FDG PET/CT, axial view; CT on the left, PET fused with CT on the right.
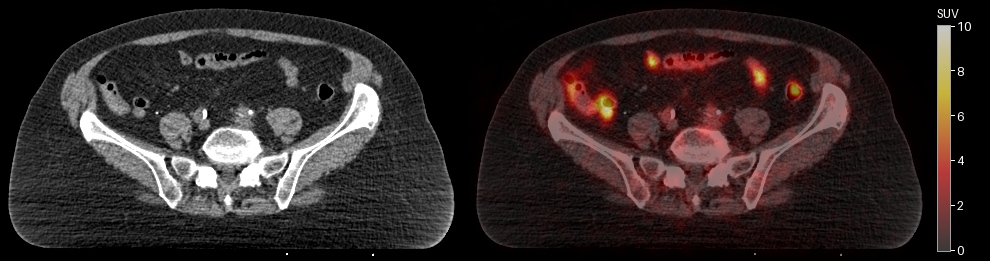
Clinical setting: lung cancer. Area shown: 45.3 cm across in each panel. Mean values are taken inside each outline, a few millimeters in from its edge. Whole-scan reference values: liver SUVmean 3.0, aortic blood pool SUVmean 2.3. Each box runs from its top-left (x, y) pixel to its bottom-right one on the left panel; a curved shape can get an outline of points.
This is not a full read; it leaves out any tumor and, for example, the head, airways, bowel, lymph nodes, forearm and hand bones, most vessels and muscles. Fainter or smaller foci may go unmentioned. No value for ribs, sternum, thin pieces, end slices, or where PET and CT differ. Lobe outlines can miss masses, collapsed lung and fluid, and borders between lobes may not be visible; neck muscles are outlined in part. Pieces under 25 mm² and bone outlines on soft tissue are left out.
Pelvic level.
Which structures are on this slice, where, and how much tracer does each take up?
The left iliac artery is at (238, 107) to (256, 117). The right iliac artery is at (193, 107) to (206, 121). The left iliac vein is at (235, 116) to (254, 127). The right iliac vein is at (198, 119) to (209, 130). Left deep back muscles (237, 190) to (272, 215): SUVmean 0.9. The right deep back muscles are at (183, 188) to (223, 215), SUVmean 0.9. Left gluteus maximus: (300, 187) to (325, 201). The right gluteus maximus is at (135, 191) to (157, 203). Left gluteus medius (300, 127) to (369, 187): SUVmean 0.9. Right gluteus medius, outline (95, 141) (115, 145) (142, 161) (156, 182) (154, 189) (104, 160) (92, 149), SUVmean 0.9. Left psoas (267, 108) to (300, 137): SUVmean 0.9. The left iliacus is at outline (349, 99) (351, 101) (348, 112) (331, 132) (306, 146) (293, 147) (318, 128) (334, 121). The right psoas is at (161, 113) to (189, 143), SUVmean 1.0. Right iliacus: (136, 141) to (156, 149). The left ilium is at outline (357, 82) (363, 82) (376, 93) (379, 104) (376, 124) (371, 129) (361, 126) (349, 130) (312, 153) (300, 168) (288, 204) (280, 209) (275, 195) (293, 153) (322, 141) (344, 120) (354, 101), SUVmean 1.2. Right ilium outline (87, 108) (130, 144) (163, 156) (166, 170) (182, 191) (176, 207) (170, 207) (161, 197) (155, 174) (142, 158) (112, 141) (102, 138) (86, 140) (80, 121): SUVmean 1.2. The sacrum is at (212, 153) to (288, 180) and (172, 156) to (216, 178), SUVmean 1.0. Vertebra, (203, 128) to (258, 158) and (241, 177) to (252, 186) and (202, 179) to (216, 186), SUVmean 1.9.
There is increased uptake outside the named organs at (126, 94) to (145, 119), (285, 69) to (297, 83), (322, 83) to (332, 95), (179, 55) to (188, 67) and (100, 82) to (107, 100) (brightest of these: peak SUV 9.4 in this picture).